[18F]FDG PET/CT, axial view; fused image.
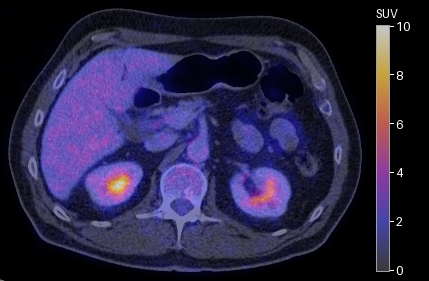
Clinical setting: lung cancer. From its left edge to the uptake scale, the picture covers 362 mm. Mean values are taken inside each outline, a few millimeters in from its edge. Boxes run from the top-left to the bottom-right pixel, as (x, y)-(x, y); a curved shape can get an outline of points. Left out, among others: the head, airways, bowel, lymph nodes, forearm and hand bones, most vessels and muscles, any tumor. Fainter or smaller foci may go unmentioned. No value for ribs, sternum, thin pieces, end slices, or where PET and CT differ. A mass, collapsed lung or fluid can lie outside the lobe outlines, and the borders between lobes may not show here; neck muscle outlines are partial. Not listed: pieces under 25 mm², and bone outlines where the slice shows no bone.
The slice passes through the abdomen.
Anatomy and uptake:
- Gallbladder: (118, 114)-(128, 129)
- Left kidney: (230, 168)-(291, 216); SUVmean 3.5, above the liver
- Right kidney: (85, 162)-(141, 205); SUVmean 4.6, above the liver
- Liver: (41, 46)-(183, 199); SUVmean 2.7
- Pancreas: (164, 96)-(214, 116); SUVmean 1.5, below the liver
- Stomach: (145, 48)-(264, 95); SUVmean 0.5, well below the liver
- Aorta: (187, 139)-(209, 161); SUVmean 2.2, below the liver
- Inferior vena cava: (144, 133)-(174, 152); SUVmean 2.1, below the liver
- Portal and splenic vein: (164, 111)-(198, 129); SUVmean 2.0, below the liver
- Left deep back muscles: (184, 223)-(264, 256); SUVmean 0.6
- Right deep back muscles: (87, 222)-(174, 252); SUVmean 0.7
- Left psoas: (209, 197)-(214, 207)
- Right psoas: (149, 191)-(152, 199)
- Vertebra: outline (181, 163) (194, 166) (203, 174) (206, 189) (200, 200) (200, 210) (205, 216) (220, 221) (185, 219) (178, 236) (178, 223) (171, 216) (136, 216) (152, 213) (161, 207) (162, 174); SUVmean 2.5
- Right ribs: (53, 71)-(64, 89) and (35, 111)-(41, 125) and (28, 159)-(37, 178) and (55, 206)-(69, 221) and (93, 222)-(109, 226)
- Left ribs: (316, 79)-(325, 89) and (321, 102)-(331, 115) and (335, 146)-(340, 164) and (310, 206)-(321, 221) and (273, 230)-(285, 235)
Increased uptake in or close to the left kidney lies at (249, 179)-(275, 205); peak SUV 6.3 in this picture. On PET there is increased uptake at (104, 171)-(131, 199), in or next to the right kidney (peak above SUV 10, the top of the scale).